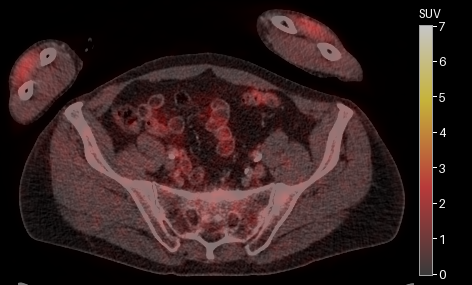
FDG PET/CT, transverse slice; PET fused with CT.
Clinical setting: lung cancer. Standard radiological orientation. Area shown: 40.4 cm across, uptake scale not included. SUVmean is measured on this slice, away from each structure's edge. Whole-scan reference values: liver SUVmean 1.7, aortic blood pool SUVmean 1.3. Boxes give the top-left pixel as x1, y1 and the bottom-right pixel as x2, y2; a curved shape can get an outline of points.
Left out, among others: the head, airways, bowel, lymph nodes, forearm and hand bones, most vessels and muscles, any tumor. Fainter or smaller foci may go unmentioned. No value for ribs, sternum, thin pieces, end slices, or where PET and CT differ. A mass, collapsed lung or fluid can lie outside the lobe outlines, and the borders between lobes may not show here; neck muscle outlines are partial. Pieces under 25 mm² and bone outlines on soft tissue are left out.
Pelvic level.
[{"structure": "left iliac artery", "location": "x1=253 y1=150 x2=261 y2=160"}, {"structure": "right iliac artery", "location": "x1=168 y1=149 x2=178 y2=157"}, {"structure": "left iliac vein", "location": "x1=251 y1=164 x2=265 y2=177"}, {"structure": "right iliac vein", "location": "x1=165 y1=158 x2=175 y2=169"}, {"structure": "left deep back muscles", "location": "x1=217 y1=246 x2=241 y2=260", "uptake": "SUVmean about 0.6"}, {"structure": "right deep back muscles", "location": "x1=180 y1=241 x2=204 y2=260", "uptake": "SUVmean about 0.5"}, {"structure": "left gluteus maximus", "location": "outline 334,217 342,220 330,233 279,259 260,259 288,235", "uptake": "SUVmean about 0.5"}, {"structure": "right gluteus maximus", "location": "outline 63,212 87,215 133,230 155,241 164,252 164,259 151,259 77,228 63,217", "uptake": "SUVmean about 0.4"}, {"structure": "left gluteus medius", "location": "outline 360,135 369,149 369,180 361,196 295,228 280,231 303,198 347,165", "uptake": "SUVmean about 0.5"}, {"structure": "right gluteus medius", "location": "x1=49 y1=140 x2=141 y2=223", "uptake": "SUVmean about 0.5"}, {"structure": "left gluteus minimus", "location": "outline 350,121 356,130 355,142 344,166 330,176 339,162 343,130", "uptake": "SUVmean about 0.5"}, {"structure": "right gluteus minimus", "location": "outline 66,127 75,132 85,160 119,189 109,188 86,176 74,165 66,151", "uptake": "SUVmean about 0.7"}, {"structure": "left iliopsoas", "location": "x1=262 y1=113 x2=336 y2=182", "uptake": "SUVmean about 0.6"}, {"structure": "right iliopsoas", "location": "x1=93 y1=126 x2=162 y2=177", "uptake": "SUVmean about 0.7"}, {"structure": "left ilium", "location": "outline 339,104 349,107 352,116 342,130 335,165 299,193 270,242 258,253 248,253 246,246 256,239 265,215 270,213 276,192 274,186 298,183 319,166 336,128", "uptake": "SUVmean about 0.8"}, {"structure": "right ilium", "location": "outline 74,103 82,104 82,117 104,159 125,177 153,184 153,200 161,212 170,246 176,246 173,251 154,236 131,193 88,162 82,137 65,114", "uptake": "SUVmean about 0.7"}, {"structure": "sacrum", "location": "x1=154 y1=184 x2=275 y2=259", "uptake": "SUVmean about 0.9"}]